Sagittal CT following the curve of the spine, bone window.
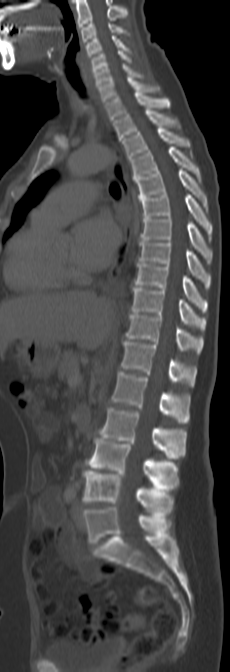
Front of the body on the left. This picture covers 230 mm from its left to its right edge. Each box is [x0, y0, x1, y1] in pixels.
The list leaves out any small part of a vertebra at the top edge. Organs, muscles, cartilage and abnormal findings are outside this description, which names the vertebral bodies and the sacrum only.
C2: [74, 0, 92, 26] (only partly shown). The C3 vertebra is at [82, 26, 96, 38]. C4 at [87, 41, 100, 53]. C5: [92, 57, 105, 68]. C6 at [96, 70, 109, 80]. C7 at [100, 84, 114, 98]. T1: [106, 100, 123, 116]. T2 at [114, 117, 133, 135]. T3: [124, 136, 144, 155]. T4: [132, 155, 155, 176]. T5 at [137, 174, 164, 197]. T6: [142, 197, 170, 215]. T7: [143, 219, 171, 239]. The T8 vertebra is at [142, 243, 170, 263]. T9 at [137, 266, 168, 287]. T10 at [133, 289, 164, 311]. T11 at [129, 317, 161, 338]. The T12 vertebra is at [123, 342, 155, 370]. L1 at [112, 373, 145, 404]. L2: [102, 409, 137, 440]. L3: [90, 440, 128, 470]. L4: [85, 471, 119, 500]. L5: [85, 507, 119, 541]. The sacrum and coccyx are at [93, 534, 191, 653].